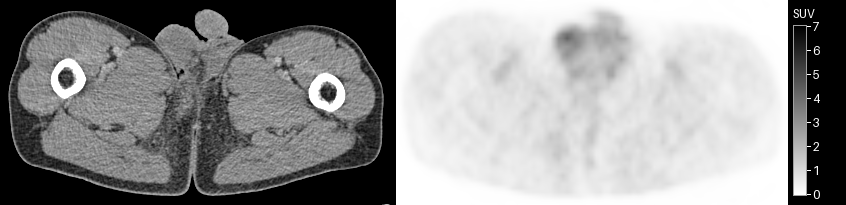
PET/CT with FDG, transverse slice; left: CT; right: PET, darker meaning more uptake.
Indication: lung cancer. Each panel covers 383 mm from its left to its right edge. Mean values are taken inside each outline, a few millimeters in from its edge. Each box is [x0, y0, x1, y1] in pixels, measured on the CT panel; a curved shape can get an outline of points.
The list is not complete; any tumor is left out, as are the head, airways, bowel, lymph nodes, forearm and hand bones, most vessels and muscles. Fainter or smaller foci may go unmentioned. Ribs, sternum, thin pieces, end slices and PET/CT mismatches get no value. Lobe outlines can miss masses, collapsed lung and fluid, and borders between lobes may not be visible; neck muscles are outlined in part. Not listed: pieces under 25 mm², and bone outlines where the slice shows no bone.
Level of the upper thighs, below the pelvic bones.
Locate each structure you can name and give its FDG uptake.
On this slice:
Left gluteus maximus: [219, 121, 349, 182]; SUVmean 0.7
Right gluteus maximus: [47, 117, 167, 179]; SUVmean 0.6
Left femur: [309, 73, 344, 111]; SUVmean 0.5
Right femur: [51, 58, 85, 98]; SUVmean 0.6